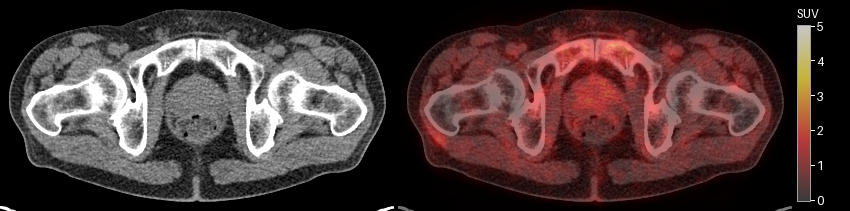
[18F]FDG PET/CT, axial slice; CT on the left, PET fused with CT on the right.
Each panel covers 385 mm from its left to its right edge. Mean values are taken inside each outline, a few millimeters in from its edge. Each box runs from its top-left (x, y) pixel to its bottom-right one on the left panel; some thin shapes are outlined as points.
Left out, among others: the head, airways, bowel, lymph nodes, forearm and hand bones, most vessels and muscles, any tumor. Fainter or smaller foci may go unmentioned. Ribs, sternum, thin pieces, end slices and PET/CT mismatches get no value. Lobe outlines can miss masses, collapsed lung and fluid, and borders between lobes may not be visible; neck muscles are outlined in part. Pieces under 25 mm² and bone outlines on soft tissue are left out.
Pelvis.
Structures:
- Left femoral artery: (274, 44) to (284, 54)
- Right femoral artery: (108, 43) to (118, 53)
- Left femoral vein: (265, 46) to (275, 53)
- Right femoral vein: (117, 44) to (127, 51)
- Left gluteus maximus: (213, 137) to (350, 183); SUVmean 0.7
- Right gluteus maximus: (45, 137) to (178, 182); SUVmean 0.9
- Left iliopsoas: (291, 51) to (326, 77); SUVmean 1.0
- Right iliopsoas: (71, 47) to (104, 71); SUVmean 0.8
- Left acetabulum, ischium and pubic bone: outline (200, 40) (227, 41) (261, 64) (256, 69) (258, 85) (253, 97) (257, 103) (263, 100) (272, 103) (282, 120) (273, 131) (273, 145) (269, 150) (256, 156) (246, 143) (246, 98) (253, 88) (248, 67) (240, 62) (236, 64) (233, 76) (223, 73) (210, 60) (197, 57); SUVmean 1.2
- Right acetabulum, ischium and pubic bone: outline (177, 40) (193, 40) (195, 53) (164, 76) (159, 76) (153, 65) (145, 67) (141, 77) (147, 101) (145, 145) (141, 153) (130, 153) (120, 147) (120, 137) (111, 119) (117, 109) (136, 100) (136, 91) (128, 76) (130, 63) (163, 44); SUVmean 1.2
- Left femur: (266, 69) to (366, 136); SUVmean 0.5
- Right femur: (26, 68) to (128, 135); SUVmean 0.5